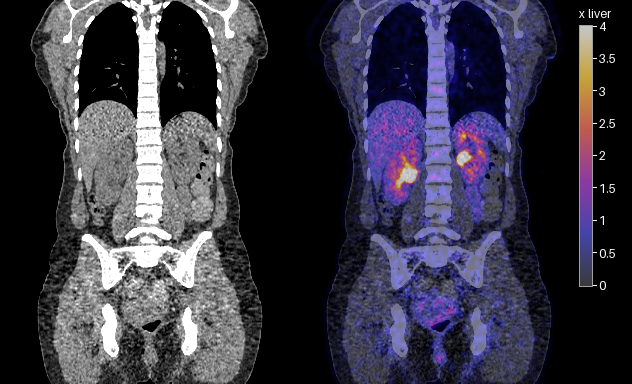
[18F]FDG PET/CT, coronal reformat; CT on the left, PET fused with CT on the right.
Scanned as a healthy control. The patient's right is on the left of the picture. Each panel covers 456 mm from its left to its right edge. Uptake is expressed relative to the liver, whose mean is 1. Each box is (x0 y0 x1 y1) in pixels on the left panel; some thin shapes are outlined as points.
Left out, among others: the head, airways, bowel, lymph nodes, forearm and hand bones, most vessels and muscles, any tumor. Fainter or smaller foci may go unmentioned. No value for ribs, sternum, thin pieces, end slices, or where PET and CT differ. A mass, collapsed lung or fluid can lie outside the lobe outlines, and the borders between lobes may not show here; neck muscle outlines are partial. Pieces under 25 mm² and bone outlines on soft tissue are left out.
The plane lies in the back part of the trunk.
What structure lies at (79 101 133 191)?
Liver, mean uptake on this slice 1.0 times the whole liver's mean.
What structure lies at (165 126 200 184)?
Left kidney, mean uptake 1.7 times the liver's.
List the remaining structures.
Left hip bone: (181 306 196 354); mean uptake 0.4 times the liver's
Left lower lobe: (158 32 216 128); mean uptake 0.3 times the liver's
Right ribs: (123 0 129 6) and (85 16 92 27) and (132 16 136 21) and (136 29 138 33) and (78 35 82 44) and (76 50 80 58) and (74 66 78 75) and (74 82 77 91) and (74 100 77 109) and (74 119 77 128) and (74 139 77 151) and (78 169 80 179)
Sacrum: (109 246 183 279); mean uptake 0.6 times the liver's
Aorta: (157 43 165 80)
Left gluteus medius: (196 239 220 301); mean uptake 0.2 times the liver's
Vertebrae (parts of 16 levels): (140 0 152 3) and (130 1 142 11) and (150 4 160 11) and (137 18 143 30) and (150 18 155 30) and (139 29 155 43) and (139 44 155 56) and (139 56 155 68) and (139 70 155 81) and (137 84 156 96) and (137 98 157 110) and (137 113 159 127) and (135 129 160 144) and (135 147 161 163) and (137 166 162 182) and (135 186 162 203) and (135 205 161 222) and (125 227 169 239) and (140 236 153 242); mean uptake 0.8 times the liver's
Right iliacus: (97 239 108 248)
Left iliacus: (184 239 193 247)
Left gluteus maximus: (195 278 243 380); mean uptake 0.2 times the liver's
Right lower lobe: (78 41 137 116); mean uptake 0.3 times the liver's
Right hip bone: (101 303 118 357); mean uptake 0.5 times the liver's
Spleen: (176 113 216 151); mean uptake 0.9 times the liver's
Right psoas: (112 164 134 238); mean uptake 0.3 times the liver's
Left scapula: outline 196,0 202,1 214,10 224,10 231,0 237,0 236,8 227,22 228,27 233,32 232,37 228,39 225,36 225,23 222,16 216,11 201,5; mean uptake 0.3 times the liver's
Right upper lobe: (81 3 136 56); mean uptake 0.2 times the liver's
Left psoas: (162 157 183 232); mean uptake 0.2 times the liver's
Right kidney: (94 139 131 204); mean uptake 1.7 times the liver's
Right scapula: outline 65,0 69,0 70,6 72,7 73,9 78,10 78,11 76,12 73,16 72,20 70,23 70,40 69,42 67,42 66,43 63,42 63,37 64,37 70,30 70,19 71,18 71,13 70,12 70,10 67,6 67,4 65,3 and (83 0 97 8)
Right gluteus maximus: (55 277 96 383); mean uptake 0.2 times the liver's
Left ribs: (162 1 167 6) and (198 10 206 21) and (156 15 160 21) and (208 28 213 37) and (212 45 216 55) and (217 63 219 72) and (217 79 220 90) and (217 97 219 107) and (217 113 219 125) and (217 138 220 151) and (217 163 218 175)
Left upper lobe: (159 1 213 59); mean uptake 0.2 times the liver's
Right gluteus medius: (71 242 98 314); mean uptake 0.2 times the liver's
Left ilium: outline 203,232 210,232 210,238 202,243 195,256 192,285 184,286 177,280 179,267 184,260 187,249; mean uptake 0.4 times the liver's
Right ilium: outline 84,235 91,236 108,254 117,278 116,282 109,286 108,289 105,289 102,283 100,259 95,249 81,238; mean uptake 0.6 times the liver's
On PET there is increased uptake at (167 149 184 168), (170 132 192 143) and (188 148 195 157), in or next to the left kidney (highest among them: peak over 4 x liver, where the scale ends). Increased uptake in or close to the right kidney lies at (102 154 128 190), (122 149 125 154) and (123 158 127 160); brightest of these: peak over 4 x liver, where the scale ends.